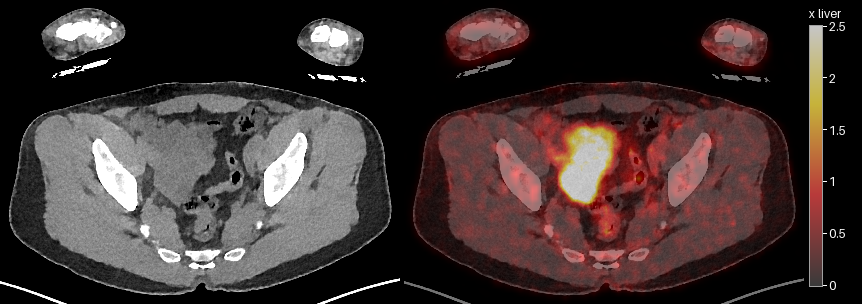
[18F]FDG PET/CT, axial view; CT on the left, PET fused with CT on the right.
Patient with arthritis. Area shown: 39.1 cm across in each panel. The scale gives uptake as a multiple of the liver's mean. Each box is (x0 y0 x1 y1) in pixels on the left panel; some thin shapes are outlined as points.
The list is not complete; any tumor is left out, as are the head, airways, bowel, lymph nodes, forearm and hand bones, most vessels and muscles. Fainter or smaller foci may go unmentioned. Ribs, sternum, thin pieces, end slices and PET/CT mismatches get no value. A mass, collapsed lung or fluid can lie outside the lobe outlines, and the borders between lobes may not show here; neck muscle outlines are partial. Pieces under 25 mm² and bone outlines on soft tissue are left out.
The slice passes through the pelvis.
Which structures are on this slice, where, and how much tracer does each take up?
Anatomy and uptake:
Left external iliac artery: (251 130 263 141)
Right external iliac artery: (136 136 146 147)
Left external iliac vein: (244 139 253 164)
Right external iliac vein: (144 147 156 166)
Left gluteus maximus: outline 350,197 355,216 343,233 282,258 252,275 242,273 239,267 242,257 268,234 282,225 335,207; about 0.3 x liver
Right gluteus maximus: (47 200 167 278); about 0.3 x liver
Left gluteus medius: (281 124 360 216); about 0.3 x liver
Right gluteus medius: (36 128 96 215); about 0.3 x liver
Left gluteus minimus: (293 131 324 196); about 0.3 x liver
Right gluteus minimus: outline 76,134 86,142 93,176 115,200 116,206 93,195 77,173 70,147 71,136; about 0.3 x liver
Left iliopsoas muscle: (251 111 312 164); about 0.3 x liver
Right iliopsoas muscle: (83 117 141 172); about 0.3 x liver
Left iliac bone: (264 132 306 206); about 0.5 x liver
Right iliac bone: (92 138 136 211) and (140 225 148 235); about 0.5 x liver
Sacrum: (186 250 219 269) and (158 249 179 261) and (224 249 243 260); about 0.6 x liver
Further areas of uptake in the abdomen or pelvis: (157 129 206 202); peak above the display maximum of 2.5 x liver.